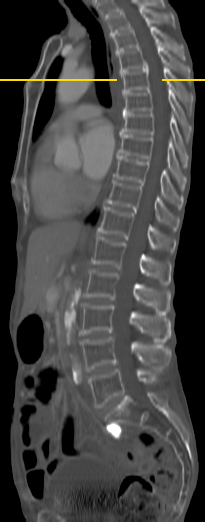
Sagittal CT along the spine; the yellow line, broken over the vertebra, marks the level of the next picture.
The line runs through the body of T6.
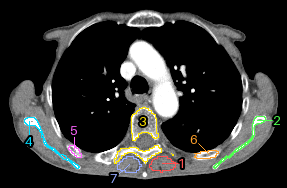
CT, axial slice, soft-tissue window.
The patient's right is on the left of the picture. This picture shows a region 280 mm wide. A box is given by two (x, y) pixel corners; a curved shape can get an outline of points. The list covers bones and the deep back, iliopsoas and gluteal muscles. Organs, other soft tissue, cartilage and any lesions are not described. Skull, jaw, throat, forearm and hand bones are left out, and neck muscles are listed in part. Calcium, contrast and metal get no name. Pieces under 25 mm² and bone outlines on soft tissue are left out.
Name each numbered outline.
1: left deep back muscles
2: left scapula
3: T6 vertebra
4: right scapula
5: right 5th rib
6: left 6th rib
7: right deep back muscles
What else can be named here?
Left 2nd rib: (197, 21)-(217, 40)
Left 3rd rib: (242, 74)-(247, 90)
Left 4th rib: (243, 98)-(247, 112)
Left 5th rib: (231, 124)-(241, 138)
Right 2nd rib: (71, 22)-(92, 40)
Right 3rd rib: (46, 87)-(51, 104)
Right 4th rib: (52, 118)-(61, 137)
Right 6th rib: (94, 147)-(118, 163)
Sternum: (128, 12)-(162, 26)